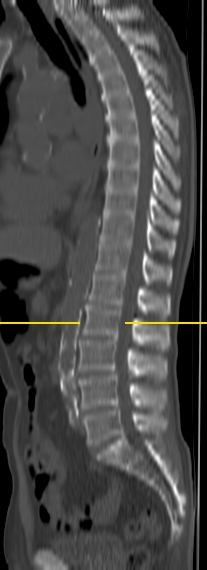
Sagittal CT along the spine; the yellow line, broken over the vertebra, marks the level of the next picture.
The line runs through the body of L2.
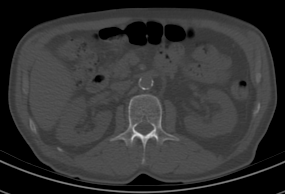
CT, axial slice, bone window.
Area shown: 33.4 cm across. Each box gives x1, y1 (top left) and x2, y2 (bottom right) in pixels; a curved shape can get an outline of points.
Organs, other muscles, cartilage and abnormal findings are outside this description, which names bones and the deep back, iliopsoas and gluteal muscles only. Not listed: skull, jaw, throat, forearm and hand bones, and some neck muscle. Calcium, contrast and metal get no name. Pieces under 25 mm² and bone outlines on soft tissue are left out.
On this slice:
- L2 vertebra: outline 143,94 158,100 161,108 160,126 177,140 165,139 159,143 152,136 146,140 144,148 137,136 128,145 121,138 110,140 128,128 129,102 133,97
- Left 11th rib: x1=254 y1=105 x2=259 y2=114
- Right 11th rib: x1=29 y1=119 x2=35 y2=132
- Left deep back muscles: x1=149 y1=142 x2=212 y2=172
- Right deep back muscles: x1=79 y1=143 x2=140 y2=173
- Left psoas: x1=164 y1=102 x2=174 y2=129
- Right psoas: x1=116 y1=107 x2=123 y2=129